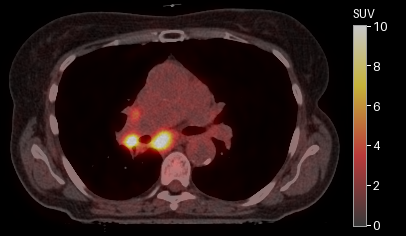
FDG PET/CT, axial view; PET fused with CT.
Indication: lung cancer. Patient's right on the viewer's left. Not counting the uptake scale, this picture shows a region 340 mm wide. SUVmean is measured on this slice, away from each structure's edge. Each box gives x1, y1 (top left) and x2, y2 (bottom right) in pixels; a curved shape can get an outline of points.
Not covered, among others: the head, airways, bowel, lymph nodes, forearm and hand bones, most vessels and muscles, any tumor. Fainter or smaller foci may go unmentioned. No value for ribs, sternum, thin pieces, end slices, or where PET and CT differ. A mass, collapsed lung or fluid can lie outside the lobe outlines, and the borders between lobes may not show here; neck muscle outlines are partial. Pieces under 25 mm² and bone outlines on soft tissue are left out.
Thoracic level.
The left lower lobe is at x1=193 y1=122 x2=293 y2=200, SUVmean about 0.3. Right lower lobe x1=57 y1=119 x2=161 y2=198: SUVmean about 0.3. Right middle lobe x1=56 y1=62 x2=119 y2=134: SUVmean about 0.2. Left upper lobe x1=168 y1=39 x2=296 y2=132: SUVmean about 0.3. Right upper lobe, outline 151,42 167,45 169,52 149,68 132,103 122,108 126,118 119,129 120,108 107,79 92,64 77,63 73,66 74,61 102,48, SUVmean about 0.3. Aorta x1=148 y1=62 x2=187 y2=100 and x1=187 y1=135 x2=215 y2=166: SUVmean about 1.6. Pulmonary artery x1=130 y1=82 x2=230 y2=140: SUVmean about 1.7. The left deep back muscles are at x1=179 y1=201 x2=207 y2=214. The right deep back muscles are at x1=143 y1=199 x2=169 y2=212. Left scapula at x1=281 y1=145 x2=318 y2=190. Right scapula at x1=31 y1=145 x2=63 y2=183. Sternum: x1=158 y1=30 x2=185 y2=41. Vertebrae (parts of two levels) x1=162 y1=153 x2=189 y2=186 and x1=157 y1=191 x2=195 y2=203 and x1=171 y1=204 x2=176 y2=209: SUVmean about 1.9. Right ribs at x1=105 y1=41 x2=118 y2=46 and x1=60 y1=56 x2=73 y2=70 and x1=50 y1=85 x2=56 y2=101 and x1=51 y1=116 x2=58 y2=134 and x1=63 y1=159 x2=87 y2=195 and x1=149 y1=186 x2=158 y2=195. Left ribs: x1=225 y1=33 x2=247 y2=43 and x1=273 y1=51 x2=289 y2=67 and x1=293 y1=85 x2=301 y2=104 and x1=288 y1=130 x2=298 y2=155 and x1=242 y1=184 x2=273 y2=204.
Focal uptake in the chest, right of the midline, next to the right lower lobe and the pulmonary artery, at x1=121 y1=129 x2=176 y2=153: peak over SUV 10, where the scale ends. Focal uptake in the chest, right of the midline, next to the pulmonary artery, at x1=130 y1=108 x2=139 y2=117: peak SUV 4.6 in this picture.